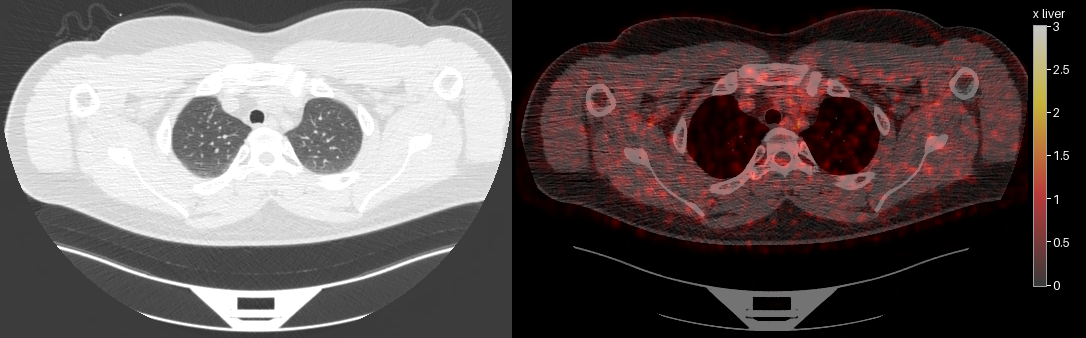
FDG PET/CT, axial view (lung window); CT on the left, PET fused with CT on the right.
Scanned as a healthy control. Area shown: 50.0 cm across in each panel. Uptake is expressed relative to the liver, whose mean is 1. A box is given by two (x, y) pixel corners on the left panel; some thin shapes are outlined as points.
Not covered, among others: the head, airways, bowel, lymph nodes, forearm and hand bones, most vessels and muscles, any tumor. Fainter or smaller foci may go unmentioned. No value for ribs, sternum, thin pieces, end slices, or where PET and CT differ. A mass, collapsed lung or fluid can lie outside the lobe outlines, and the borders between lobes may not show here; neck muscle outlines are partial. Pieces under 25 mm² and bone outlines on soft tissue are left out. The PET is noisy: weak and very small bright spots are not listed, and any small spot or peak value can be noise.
Thoracic level.
Structures:
Left upper lobe: (285, 99)-(361, 173); mean uptake 0.2 times the liver's
Right upper lobe: (173, 99)-(249, 176); mean uptake 0.2 times the liver's
Left deep back muscles: (272, 172)-(302, 197); mean uptake 0.3 times the liver's
Right deep back muscles: (235, 172)-(265, 202); mean uptake 0.3 times the liver's
Left clavicle: (289, 71)-(305, 94)
Right clavicle: (230, 84)-(235, 90)
Left humerus: (433, 67)-(462, 99); mean uptake 0.2 times the liver's
Right humerus: (70, 83)-(99, 116); mean uptake 0.4 times the liver's
Left scapula: outline (426, 133) (430, 135) (427, 146) (414, 152) (396, 178) (373, 194) (360, 210) (366, 196) (387, 183) (401, 169) (412, 137); mean uptake 0.5 times the liver's
Right scapula: outline (110, 147) (127, 149) (141, 178) (161, 196) (181, 205) (187, 214) (152, 192) (131, 167) (115, 162) (109, 154); mean uptake 0.3 times the liver's
Sternum: (231, 63)-(293, 84)
Vertebrae (parts of two levels): (249, 127)-(280, 140) and (237, 141)-(296, 179)
Right ribs: (197, 73)-(220, 94) and (157, 118)-(170, 152) and outline (245, 146) (248, 153) (238, 163) (234, 177) (213, 193) (195, 191) (198, 184) (223, 175)
Left ribs: (311, 80)-(333, 96) and (358, 107)-(373, 134) and (284, 143)-(298, 162) and (316, 172)-(357, 189)